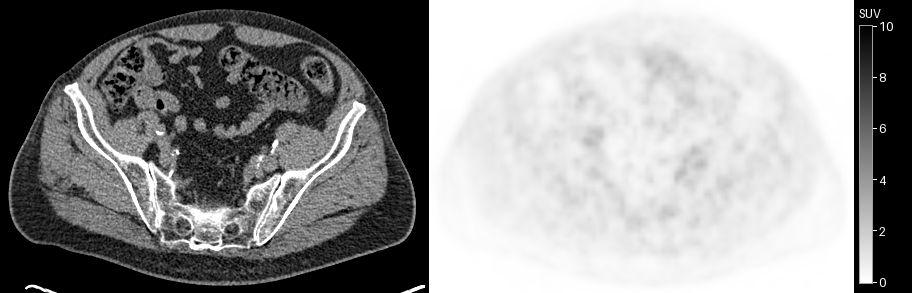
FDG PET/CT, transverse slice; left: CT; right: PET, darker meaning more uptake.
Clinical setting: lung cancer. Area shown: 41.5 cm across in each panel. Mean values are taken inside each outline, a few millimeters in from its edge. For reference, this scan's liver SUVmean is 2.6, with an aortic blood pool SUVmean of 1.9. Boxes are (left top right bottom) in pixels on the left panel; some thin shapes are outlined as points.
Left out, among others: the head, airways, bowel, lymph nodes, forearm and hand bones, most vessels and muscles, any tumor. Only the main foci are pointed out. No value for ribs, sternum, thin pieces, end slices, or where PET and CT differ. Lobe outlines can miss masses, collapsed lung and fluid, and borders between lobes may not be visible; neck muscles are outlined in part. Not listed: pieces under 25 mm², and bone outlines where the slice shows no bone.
Pelvis.
On this slice:
- Left iliac artery: (272 141 277 152)
- Right iliac artery: (155 125 165 134)
- Left iliac vein: (259 153 277 171); SUVmean about 2.2, below the liver
- Right iliac vein: (156 135 169 149)
- Left gluteus maximus: outline 343,215 357,218 339,234 275,257 261,254 286,233 309,229; SUVmean about 0.7
- Right gluteus maximus: outline 52,193 80,199 134,222 151,233 155,245 144,248 67,220 50,206 49,195; SUVmean about 0.7
- Left gluteus medius: outline 370,130 377,132 382,145 383,183 379,194 371,200 344,204 325,214 289,225 290,216 307,196 355,161; SUVmean about 0.8
- Right gluteus medius: (41 118 128 206); SUVmean about 0.8
- Left gluteus minimus: outline 361,116 368,121 368,129 357,154 345,168 315,183 321,173 346,154 356,121; SUVmean about 0.8
- Right gluteus minimus: outline 64,99 71,105 78,131 111,165 111,171 82,154 70,140 61,118; SUVmean about 0.8
- Left iliopsoas: (276 102 351 169); SUVmean about 0.9
- Right iliopsoas: (90 95 155 154); SUVmean about 1.0
- Left ilium: outline 355,101 365,105 365,111 355,121 345,154 309,182 282,225 268,240 258,245 256,233 272,203 279,176 289,170 305,169 320,158 332,146; SUVmean about 1.2
- Right ilium: outline 75,82 91,107 98,132 116,149 137,156 148,164 157,209 155,223 147,225 142,220 121,173 82,135 75,104 64,91 67,85; SUVmean about 1.1
- Sacrum: (150 167 277 251); SUVmean about 1.0